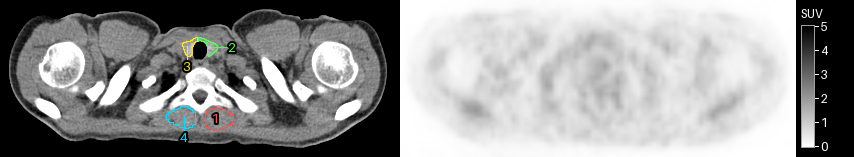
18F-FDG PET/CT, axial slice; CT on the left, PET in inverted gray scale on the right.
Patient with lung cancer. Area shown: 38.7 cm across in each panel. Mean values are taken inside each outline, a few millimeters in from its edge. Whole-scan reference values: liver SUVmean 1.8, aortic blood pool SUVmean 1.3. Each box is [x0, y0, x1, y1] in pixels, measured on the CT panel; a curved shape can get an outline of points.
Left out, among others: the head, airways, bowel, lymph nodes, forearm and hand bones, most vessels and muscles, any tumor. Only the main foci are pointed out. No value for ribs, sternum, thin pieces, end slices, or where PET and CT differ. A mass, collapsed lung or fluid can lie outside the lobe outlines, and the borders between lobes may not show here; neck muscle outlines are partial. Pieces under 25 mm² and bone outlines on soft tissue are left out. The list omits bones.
The slice passes through the thoracic inlet.
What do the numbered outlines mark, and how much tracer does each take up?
1: left deep back muscles, SUVmean 0.8
2: left thyroid lobe
3: right thyroid lobe
4: right deep back muscles, SUVmean 0.8
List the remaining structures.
Right upper lobe: [163, 77, 172, 88]